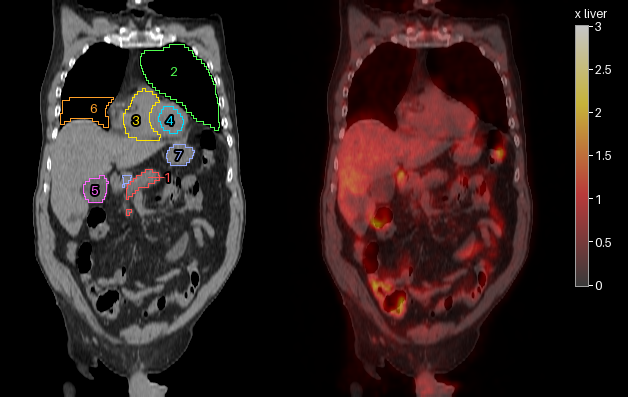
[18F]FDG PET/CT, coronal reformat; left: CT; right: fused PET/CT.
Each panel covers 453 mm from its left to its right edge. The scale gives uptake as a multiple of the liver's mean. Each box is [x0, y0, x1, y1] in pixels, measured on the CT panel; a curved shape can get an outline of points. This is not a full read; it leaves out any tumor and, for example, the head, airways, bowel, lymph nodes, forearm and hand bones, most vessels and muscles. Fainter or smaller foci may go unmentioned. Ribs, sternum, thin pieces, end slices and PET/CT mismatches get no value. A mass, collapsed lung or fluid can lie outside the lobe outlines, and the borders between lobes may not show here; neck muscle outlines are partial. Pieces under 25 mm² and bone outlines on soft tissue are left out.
The plane lies in the front part of the trunk.
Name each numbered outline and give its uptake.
1: pancreas, mean uptake 0.6 times the liver's
2: left upper lobe, mean uptake 0.2 times the liver's
3: right ventricle, mean uptake 0.7 times the liver's
4: left ventricle, mean uptake 0.6 times the liver's
5: gallbladder, mean uptake 0.5 times the liver's
6: right middle lobe, mean uptake 0.4 times the liver's
7: stomach, mean uptake 0.6 times the liver's
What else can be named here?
Liver: [51, 119, 164, 237]; mean uptake on this slice 0.9 times the whole liver's mean
Right upper lobe: [62, 44, 127, 99]; mean uptake 0.2 times the liver's
Myocardium: [150, 100, 188, 137]; mean uptake 0.6 times the liver's
Right atrium: [107, 100, 123, 130]
Portal and splenic vein: [112, 159, 118, 162]
Right clavicle: [121, 28, 124, 33]
Sternum: [120, 31, 160, 46]
Right ribs: [83, 47, 88, 52] and [70, 59, 74, 68] and [62, 72, 66, 80] and [56, 88, 60, 96] and [55, 106, 59, 115] and [52, 128, 56, 137] and [48, 159, 50, 171]
Left ribs: [193, 47, 196, 55] and [207, 63, 212, 71] and [214, 78, 219, 87] and [219, 97, 223, 108] and [222, 119, 226, 127] and [227, 138, 231, 146] and [228, 169, 231, 180]